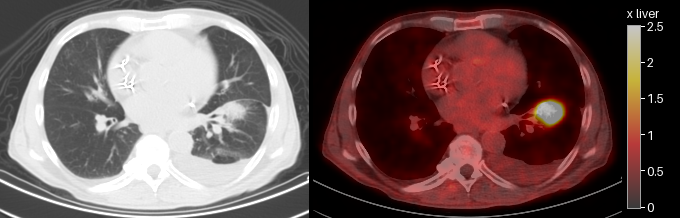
PET/CT with FDG, axial slice (lung window); CT on the left, PET fused with CT on the right.
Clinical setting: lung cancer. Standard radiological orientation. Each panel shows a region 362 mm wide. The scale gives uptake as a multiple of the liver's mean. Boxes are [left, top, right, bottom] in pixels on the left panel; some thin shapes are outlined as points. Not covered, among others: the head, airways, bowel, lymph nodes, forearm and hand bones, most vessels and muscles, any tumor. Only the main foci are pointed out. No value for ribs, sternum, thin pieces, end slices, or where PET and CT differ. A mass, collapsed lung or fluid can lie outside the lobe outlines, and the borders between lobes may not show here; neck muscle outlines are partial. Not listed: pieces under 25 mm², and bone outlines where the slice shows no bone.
The slice passes through the chest.
Left lower lobe, [189, 94, 270, 164] and [200, 108, 216, 118], mean uptake 0.3 times the liver's. Right lower lobe, [43, 103, 141, 179], mean uptake 0.3 times the liver's. The right middle lobe is at [43, 27, 128, 110], mean uptake 0.3 times the liver's. The left upper lobe is at [200, 25, 270, 110], mean uptake 0.2 times the liver's. Myocardium, [168, 50, 214, 94], mean uptake 0.7 times the liver's. The left atrium is at [126, 82, 187, 126], mean uptake 0.7 times the liver's. Right atrium [107, 52, 136, 93]: mean uptake 0.7 times the liver's. The left ventricle is at [167, 68, 199, 88]. The right ventricle is at [138, 31, 191, 62], mean uptake 0.6 times the liver's. The aorta is at [140, 61, 163, 87] and [168, 129, 192, 152], mean uptake 0.7 times the liver's. Left deep back muscles, [159, 181, 196, 200], mean uptake 0.4 times the liver's. Right deep back muscles, [118, 183, 150, 200], mean uptake 0.7 times the liver's. Left scapula: [272, 149, 282, 157]. Right scapula: [30, 151, 41, 159]. Sternum: [141, 17, 170, 29]. Vertebrae (parts of two levels) at [135, 136, 168, 178] and [146, 179, 162, 190]. The right ribs are at [58, 28, 78, 44] and [39, 70, 47, 89] and [36, 106, 43, 125] and [43, 142, 58, 166] and outline 125,170 129,172 128,181 125,185 106,191 87,189 112,181 120,177. Left ribs: [232, 28, 256, 44] and [268, 67, 276, 86] and [269, 107, 278, 130] and outline 261,149 264,150 256,164 242,178 235,181 239,178 256,153 and outline 169,161 180,173 207,189 194,188 176,178 167,169.
Focal uptake in the left lung field, in or next to the left lower lobe, at [220, 99, 251, 126]: peak over 2.5 x liver, where the scale ends.